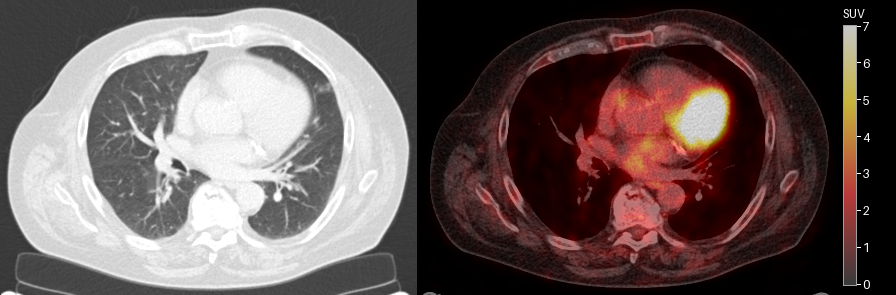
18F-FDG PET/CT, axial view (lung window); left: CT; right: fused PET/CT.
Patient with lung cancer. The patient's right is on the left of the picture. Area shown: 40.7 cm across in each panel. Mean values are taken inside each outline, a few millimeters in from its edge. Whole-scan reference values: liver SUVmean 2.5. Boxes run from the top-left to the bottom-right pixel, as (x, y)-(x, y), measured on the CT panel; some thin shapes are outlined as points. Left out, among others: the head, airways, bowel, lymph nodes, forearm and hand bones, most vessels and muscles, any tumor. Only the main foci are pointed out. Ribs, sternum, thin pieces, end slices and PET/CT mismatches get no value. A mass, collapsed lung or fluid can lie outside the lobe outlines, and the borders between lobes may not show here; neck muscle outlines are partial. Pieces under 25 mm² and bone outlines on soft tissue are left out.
Chest.
Left lower lobe, (248, 135)-(342, 238), SUVmean about 0.8, well below the liver. Right lower lobe (92, 164)-(208, 240): SUVmean about 0.6, well below the liver. Right middle lobe, (86, 51)-(207, 164), SUVmean about 0.6, well below the liver. Left upper lobe outline (259, 45) (288, 47) (321, 71) (335, 93) (344, 128) (342, 134) (332, 135) (310, 149) (279, 158) (305, 126) (311, 110) (311, 96) (302, 82) (284, 67) (246, 52) (248, 48): SUVmean about 0.6, well below the liver. Right upper lobe: (89, 162)-(107, 170). Myocardium, (246, 84)-(310, 147), over SUV 7, where the scale ends. Left atrium, (195, 138)-(251, 174), SUVmean about 3.0, above the liver. The right atrium is at (175, 81)-(201, 123), SUVmean about 2.3, similar to the liver. Left ventricle at (280, 102)-(290, 118). Right ventricle (215, 64)-(281, 110): SUVmean about 1.7, below the liver. Aorta, (194, 98)-(238, 132) and (235, 182)-(264, 209), SUVmean about 2.1, below the liver. Pulmonary artery at (166, 153)-(173, 158). The left deep back muscles are at (220, 247)-(271, 266), SUVmean about 0.9. Right deep back muscles, (165, 247)-(207, 266), SUVmean about 1.1. The left scapula is at (360, 171)-(375, 191). Right scapula at outline (57, 185) (68, 193) (77, 205) (80, 216) (91, 224) (95, 230) (85, 226) (74, 208) (57, 196) (55, 192). Sternum at (189, 31)-(234, 49). Vertebrae (parts of three levels) (192, 185)-(236, 227) and (223, 232)-(234, 237) and (192, 236)-(236, 249) and (209, 253)-(216, 261): SUVmean about 2.0. The right ribs are at (108, 64)-(113, 72) and (78, 110)-(87, 146) and (83, 176)-(104, 215) and (128, 238)-(159, 249). The left ribs are at (300, 48)-(335, 80) and (345, 115)-(353, 152) and outline (342, 187) (344, 189) (341, 200) (330, 218) (315, 235) (300, 243) (308, 237) (309, 228) (322, 215) and (236, 220)-(264, 247).